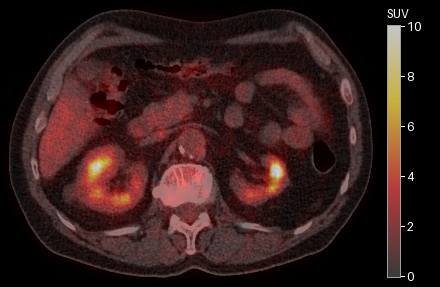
PET/CT with FDG, transverse slice; fused image.
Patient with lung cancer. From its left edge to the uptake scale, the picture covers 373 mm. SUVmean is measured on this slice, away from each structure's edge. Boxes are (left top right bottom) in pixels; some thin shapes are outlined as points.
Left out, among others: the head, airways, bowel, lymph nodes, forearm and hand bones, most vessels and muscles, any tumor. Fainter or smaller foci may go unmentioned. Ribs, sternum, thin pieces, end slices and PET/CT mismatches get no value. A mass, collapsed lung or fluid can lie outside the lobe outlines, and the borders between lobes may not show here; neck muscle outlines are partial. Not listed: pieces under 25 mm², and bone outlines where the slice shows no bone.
The slice passes through the abdomen.
[{"structure": "gallbladder", "location": "(77 60 103 79)", "uptake": "SUVmean 0.9"}, {"structure": "left kidney", "location": "(230 155 289 205)", "uptake": "SUVmean 4.0"}, {"structure": "right kidney", "location": "(74 145 147 211)", "uptake": "SUVmean 4.0"}, {"structure": "liver", "location": "(39 78 92 177)", "uptake": "SUVmean 2.1"}, {"structure": "pancreas", "location": "(144 94 189 127)", "uptake": "SUVmean 1.8"}, {"structure": "aorta", "location": "(178 129 204 156)", "uptake": "SUVmean 1.8"}, {"structure": "inferior vena cava", "location": "(150 131 164 141)"}, {"structure": "left deep back muscles", "location": "(199 223 275 261)", "uptake": "SUVmean 0.7"}, {"structure": "right deep back muscles", "location": "(107 229 183 262)", "uptake": "SUVmean 0.8"}, {"structure": "right psoas", "location": "(153 200 157 208)"}, {"structure": "vertebrae (parts of two levels)", "location": "(153 163 212 207) and (201 212 210 227) and (168 214 178 233) and (176 220 204 253)", "uptake": "SUVmean 2.6"}, {"structure": "right ribs", "location": "(36 119 43 131) and (31 160 38 177) and (57 212 73 228) and (105 228 137 234)"}, {"structure": "left ribs", "location": "(341 86 352 102) and (350 126 355 142) and (341 174 349 191) and (295 222 310 233) and (241 223 269 231)"}]
On PET there is increased uptake at (247 193 255 196) and (266 160 283 192), in or next to the left kidney (highest among them: peak above SUV 10, the top of the scale). Increased uptake in or close to the right kidney lies at (86 154 112 199) and (111 193 129 204); brightest of these: peak above SUV 10, the top of the scale.